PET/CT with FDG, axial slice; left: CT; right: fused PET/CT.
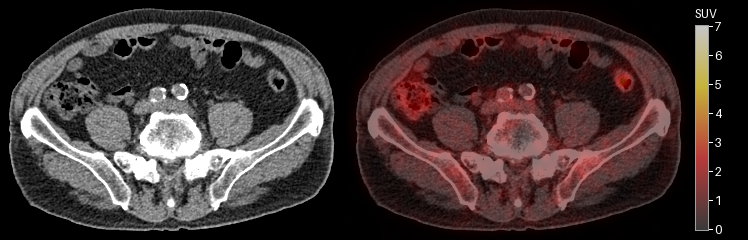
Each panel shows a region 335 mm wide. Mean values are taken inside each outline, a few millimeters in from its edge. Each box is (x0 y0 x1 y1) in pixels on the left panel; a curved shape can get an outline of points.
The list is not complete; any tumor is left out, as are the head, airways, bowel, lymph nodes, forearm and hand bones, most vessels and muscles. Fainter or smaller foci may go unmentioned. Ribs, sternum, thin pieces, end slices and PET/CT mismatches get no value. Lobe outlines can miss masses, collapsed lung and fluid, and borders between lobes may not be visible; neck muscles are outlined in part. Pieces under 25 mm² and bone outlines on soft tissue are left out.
Pelvis.
| Structure | Location | Uptake |
|---|---|---|
| left common iliac artery | (172 83 188 99) | - |
| right common iliac artery | (149 88 165 102) | - |
| left iliac vein | (151 100 195 114) | - |
| right common iliac vein | (132 100 148 114) | - |
| left deep back muscles | (179 183 207 218) | SUVmean 0.6 |
| right deep back muscles | (132 183 164 219) | SUVmean 0.7 |
| left gluteus maximus | (234 191 264 204) | - |
| right gluteus maximus | (75 195 107 208) | - |
| left gluteus medius | outline 306,134 312,138 312,150 295,170 265,184 237,190 237,183 245,175 | SUVmean 0.7 |
| right gluteus medius | outline 32,145 50,149 87,169 101,183 104,194 97,196 52,176 40,164 | SUVmean 0.7 |
| left psoas | (208 103 250 144) | SUVmean 0.7 |
| left iliacus | outline 291,109 292,119 272,141 258,147 242,147 243,143 263,129 281,120 | SUVmean 0.9 |
| right psoas | (88 106 128 147) | SUVmean 0.8 |
| right iliacus | (54 126 90 148) | - |
| left ilium | outline 303,98 315,100 322,112 318,134 302,134 285,147 266,154 239,175 224,201 214,210 209,186 231,161 232,152 255,151 273,142 293,121 | SUVmean 1.2 |
| right ilium | outline 32,106 39,109 48,124 69,145 91,154 101,152 107,158 130,189 125,210 112,202 106,186 84,164 31,134 27,137 23,134 20,122 26,109 | SUVmean 1.1 |
| sacrum | (186 149 231 171) and (114 152 155 173) | SUVmean 1.0 |
| vertebra | (140 112 201 157) and (136 168 158 182) and (186 169 204 179) | SUVmean 0.9 |